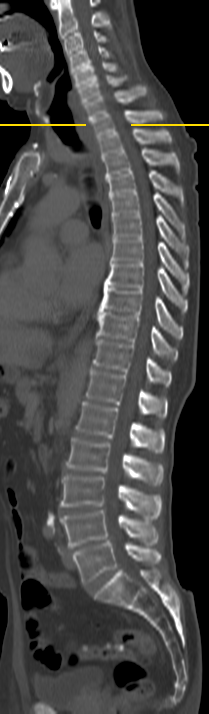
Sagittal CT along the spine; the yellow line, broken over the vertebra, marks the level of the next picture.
The line runs through the body of T1.
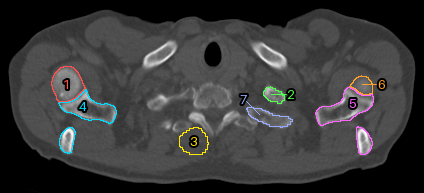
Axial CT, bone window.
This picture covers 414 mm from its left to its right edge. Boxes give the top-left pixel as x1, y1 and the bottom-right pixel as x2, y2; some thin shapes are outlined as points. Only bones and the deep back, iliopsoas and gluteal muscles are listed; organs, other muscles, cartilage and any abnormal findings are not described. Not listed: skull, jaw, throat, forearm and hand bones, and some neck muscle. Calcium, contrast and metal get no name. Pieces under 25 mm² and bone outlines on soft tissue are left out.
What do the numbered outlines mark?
1: right humerus
2: left 1st rib
3: right deep back muscles
4: right scapula
5: left scapula
6: left humerus
7: left 2nd rib
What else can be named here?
T1 vertebra: x1=192 y1=83 x2=231 y2=109 and outline 192,112 200,113 212,130 220,125 224,116 233,118 233,120 216,135 209,135 199,123 187,117
Part of T2: x1=226 y1=110 x2=256 y2=129 and x1=172 y1=121 x2=190 y2=131
Right 1st rib: x1=148 y1=95 x2=172 y2=109 and x1=177 y1=93 x2=186 y2=98
Right 2nd rib: x1=162 y1=121 x2=172 y2=127
Left clavicle: x1=250 y1=41 x2=287 y2=70
Right clavicle: x1=142 y1=40 x2=177 y2=70
Left deep back muscles: x1=222 y1=127 x2=253 y2=155